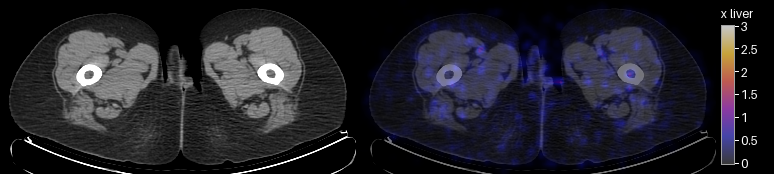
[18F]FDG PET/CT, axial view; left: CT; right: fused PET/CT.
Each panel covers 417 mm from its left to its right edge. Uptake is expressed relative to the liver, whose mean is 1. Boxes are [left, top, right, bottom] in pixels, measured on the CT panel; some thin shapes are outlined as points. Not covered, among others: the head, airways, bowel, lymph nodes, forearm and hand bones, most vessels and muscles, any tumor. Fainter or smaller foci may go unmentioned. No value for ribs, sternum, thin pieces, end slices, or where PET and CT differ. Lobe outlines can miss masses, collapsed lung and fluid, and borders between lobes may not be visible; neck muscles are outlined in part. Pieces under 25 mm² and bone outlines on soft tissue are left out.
Upper thighs.
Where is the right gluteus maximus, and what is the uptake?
At [69, 98, 98, 127]; mean uptake 0.3 times the liver's.
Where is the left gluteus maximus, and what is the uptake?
At [270, 96, 293, 125]; mean uptake 0.2 times the liver's.
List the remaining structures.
Right femur: [76, 64, 101, 85]; mean uptake 0.2 times the liver's
Left femur: [258, 63, 283, 84]; mean uptake 0.4 times the liver's